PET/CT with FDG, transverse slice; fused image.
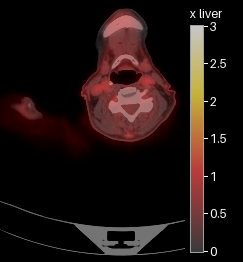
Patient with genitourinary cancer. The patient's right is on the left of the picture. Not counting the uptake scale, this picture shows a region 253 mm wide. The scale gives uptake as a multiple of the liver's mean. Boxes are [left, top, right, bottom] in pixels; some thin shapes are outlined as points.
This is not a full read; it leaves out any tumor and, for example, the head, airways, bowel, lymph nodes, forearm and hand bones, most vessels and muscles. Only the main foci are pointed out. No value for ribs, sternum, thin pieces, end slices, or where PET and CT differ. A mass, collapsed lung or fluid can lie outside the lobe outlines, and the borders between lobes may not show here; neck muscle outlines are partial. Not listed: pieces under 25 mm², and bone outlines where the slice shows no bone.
Level of the middle cervical spine.
Left deep back muscles (part): [138, 117, 145, 125]. The cervical vertebrae (parts of two levels) are at [120, 87, 135, 93] and [108, 90, 151, 121], mean uptake 0.5 times the liver's.